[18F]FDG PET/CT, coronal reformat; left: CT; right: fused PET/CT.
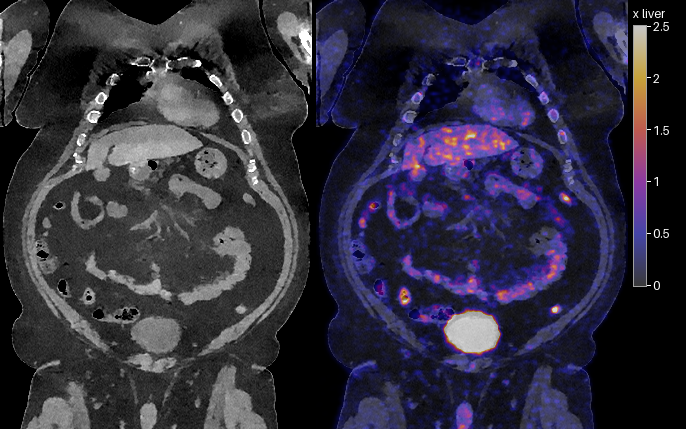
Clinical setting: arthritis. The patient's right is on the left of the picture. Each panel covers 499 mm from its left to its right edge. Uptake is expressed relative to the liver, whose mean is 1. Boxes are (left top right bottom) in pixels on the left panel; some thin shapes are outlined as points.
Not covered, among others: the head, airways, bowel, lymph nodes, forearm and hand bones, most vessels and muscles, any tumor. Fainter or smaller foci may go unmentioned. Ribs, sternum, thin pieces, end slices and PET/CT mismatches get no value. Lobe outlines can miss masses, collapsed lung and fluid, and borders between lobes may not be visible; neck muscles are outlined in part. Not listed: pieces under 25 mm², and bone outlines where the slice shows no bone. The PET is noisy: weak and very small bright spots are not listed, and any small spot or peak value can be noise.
The plane lies in the front part of the trunk.
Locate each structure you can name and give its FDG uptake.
The urinary bladder is at (158 323 178 352), peak above 2.5 times the liver's mean, the top of the scale. Liver (85 124 202 169): here 1.0 times the whole liver's mean. Right middle lobe (99 79 144 118): mean uptake 0.2 times the liver's. The left upper lobe is at outline 196,68 205,71 207,78 218,88 212,88 210,85 199,82 196,78 188,78 182,74 185,71. Pancreas: (151 175 157 180) and (166 158 172 163). Stomach (194 146 226 177) and (129 161 151 179): mean uptake 0.4 times the liver's. Myocardium, (200 101 217 125), mean uptake 0.5 times the liver's. Right ventricle, (159 83 201 125), mean uptake 0.4 times the liver's. Left humerus, (299 29 311 48), mean uptake 0.2 times the liver's. The right ribs are at (105 74 118 84) and (96 93 107 103) and (87 111 98 122) and (77 139 79 144). Left ribs: (209 75 220 87) and (222 93 231 103) and (232 110 241 122) and (241 130 249 144).
On PET there is increased uptake at (128 311 183 353), in or next to the urinary bladder (peak above 2.5 times the liver's mean, the top of the scale). The bladder's area of uptake on PET is larger than its outline on the CT.
There is increased uptake outside the named organs at (236 308 240 312), (87 296 90 303) and (247 196 252 199) (brightest of these: peak above 2.5 times the liver's mean, the top of the scale).